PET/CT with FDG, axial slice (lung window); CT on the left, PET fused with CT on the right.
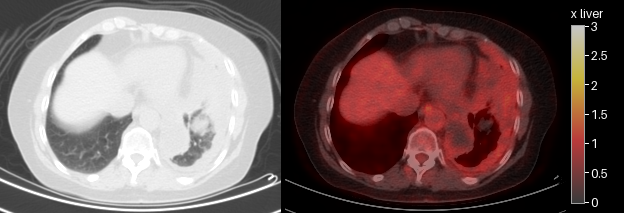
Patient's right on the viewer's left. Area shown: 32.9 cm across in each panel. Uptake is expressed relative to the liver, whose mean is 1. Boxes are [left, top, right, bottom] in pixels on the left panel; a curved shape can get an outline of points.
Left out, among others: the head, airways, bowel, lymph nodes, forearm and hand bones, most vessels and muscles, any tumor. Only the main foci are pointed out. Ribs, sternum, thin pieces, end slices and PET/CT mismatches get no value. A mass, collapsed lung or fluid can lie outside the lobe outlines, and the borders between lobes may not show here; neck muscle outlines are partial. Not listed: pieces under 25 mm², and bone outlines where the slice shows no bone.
Level of the lung bases and upper abdomen.
Anatomy and uptake:
Liver: [55, 52, 122, 122]; mean uptake on this slice 1.0 times the whole liver's mean
Left lower lobe: [171, 111, 215, 167]; mean uptake 0.5 times the liver's
Right lower lobe: outline 59,69 64,69 63,70 63,76 61,77 61,80 58,84 58,86 55,88 55,90 53,93 53,96 51,97 50,108 51,110 53,111 55,117 58,119 62,124 67,125 68,127 71,128 83,128 84,127 88,127 89,125 95,123 97,120 99,120 102,118 103,116 105,116 107,114 113,115 115,116 116,118 120,118 121,116 124,116 131,113 132,121 127,125 126,128 125,128 122,132 122,135 120,136 120,141 119,142 119,146 118,147 117,154 116,154 114,158 112,159 104,168 102,168 100,171 93,172 92,173 83,173 82,172 74,171 73,169 70,169 66,167 66,166 62,164 60,162 59,159 57,158 56,155 54,153 54,151 52,150 52,148 50,146 50,143 48,142 47,136 46,135 46,113 47,112 48,104 50,103 50,100 51,99 51,88 52,87 52,83 54,82 56,74 57,72 59,71; mean uptake 0.4 times the liver's
Right middle lobe: outline 93,35 101,35 100,40 91,49 71,59 67,66 60,68 64,61 87,38
Myocardium: [145, 48, 185, 98]
Left ventricle: [164, 53, 181, 80]
Right ventricle: [120, 46, 171, 81]; mean uptake 0.7 times the liver's
Aorta: [139, 109, 159, 128]; mean uptake 0.8 times the liver's
Inferior vena cava: [109, 93, 133, 114]; mean uptake 0.8 times the liver's
Left deep back muscles: [138, 170, 175, 189]; mean uptake 0.4 times the liver's
Right deep back muscles: [98, 168, 130, 188]; mean uptake 0.4 times the liver's
Vertebrae (parts of two levels): [123, 128, 152, 164] and [124, 164, 147, 183]
Right ribs: [74, 36, 84, 47] and [47, 71, 55, 86] and [42, 97, 47, 111] and [40, 126, 46, 143] and [119, 150, 122, 157] and [55, 161, 67, 173] and [88, 175, 98, 180]
Left ribs: [225, 60, 233, 75] and [232, 91, 237, 105] and [229, 117, 233, 133] and [151, 149, 159, 164] and [211, 150, 226, 169] and [177, 178, 191, 183]